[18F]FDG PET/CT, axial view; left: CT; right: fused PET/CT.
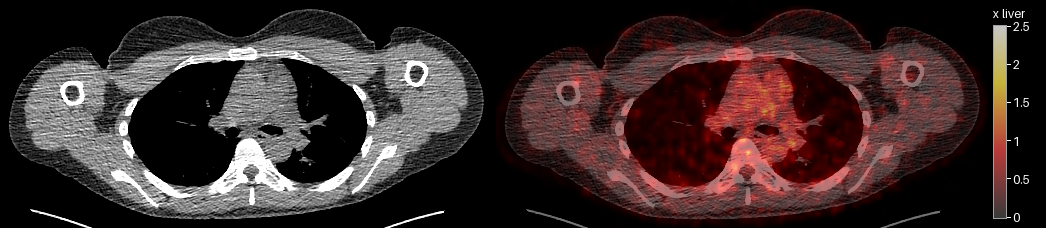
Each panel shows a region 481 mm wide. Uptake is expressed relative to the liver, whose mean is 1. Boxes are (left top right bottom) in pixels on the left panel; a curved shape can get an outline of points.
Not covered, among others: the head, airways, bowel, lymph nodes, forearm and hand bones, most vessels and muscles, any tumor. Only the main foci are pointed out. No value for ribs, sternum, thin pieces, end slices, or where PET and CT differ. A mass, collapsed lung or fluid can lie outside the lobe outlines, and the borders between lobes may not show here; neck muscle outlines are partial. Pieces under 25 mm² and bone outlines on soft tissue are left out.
Thoracic level.
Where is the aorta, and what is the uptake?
At (232 72 263 102) and (266 137 291 162); mean uptake 0.8 times the liver's.
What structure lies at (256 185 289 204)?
Left deep back muscles, mean uptake 0.4 times the liver's.
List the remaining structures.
Left upper lobe: (283 58 366 157); mean uptake 0.3 times the liver's
Right scapula: (112 170 157 205)
Right upper lobe: (129 61 242 159); mean uptake 0.2 times the liver's
Left scapula: outline 388,145 395,146 394,153 390,157 382,159 364,184 353,191
Right lower lobe: (141 138 237 186); mean uptake 0.4 times the liver's
Pulmonary artery: outline 279,75 290,76 285,111 292,131 304,139 304,143 297,143 277,123 273,111 266,111 258,120 249,123 220,124 223,119 238,116 261,101 268,91 270,79; mean uptake 0.8 times the liver's
Right humerus: (60 80 84 105); mean uptake 0.2 times the liver's
Sternum: (228 48 256 60)
Left humerus: (404 60 427 86); mean uptake 0.4 times the liver's
Right deep back muscles: (213 185 247 204); mean uptake 0.3 times the liver's
Vertebrae (parts of two levels): outline 245,139 253,139 259,145 264,155 265,171 281,182 281,191 262,181 256,183 254,178 260,170 255,164 248,163 241,172 247,181 240,181 229,191 220,192 226,178 237,171 236,149 and (250 189 253 204); mean uptake 0.7 times the liver's
Left lower lobe: (277 147 352 182); mean uptake 0.4 times the liver's
Right ribs: (177 59 193 67) and (126 98 138 114) and (120 122 127 134) and (123 141 133 155) and (203 161 235 192) and (145 170 189 197)
Left ribs: (293 53 309 60) and (353 85 364 98) and (367 112 373 124) and (362 136 372 155) and (267 160 301 189) and (317 167 352 191)